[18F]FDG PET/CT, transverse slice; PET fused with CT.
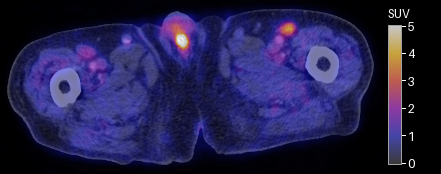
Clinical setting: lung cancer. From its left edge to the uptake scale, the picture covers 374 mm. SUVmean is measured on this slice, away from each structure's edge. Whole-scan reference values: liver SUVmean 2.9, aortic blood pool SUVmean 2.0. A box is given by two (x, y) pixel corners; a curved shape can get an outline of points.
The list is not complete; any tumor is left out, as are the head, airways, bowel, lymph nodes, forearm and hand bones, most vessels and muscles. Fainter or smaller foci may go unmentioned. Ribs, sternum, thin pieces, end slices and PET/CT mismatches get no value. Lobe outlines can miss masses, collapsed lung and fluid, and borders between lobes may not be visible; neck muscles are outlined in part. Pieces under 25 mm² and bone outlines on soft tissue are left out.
Level of the upper thighs, below the pelvic bones.
| Structure | Location | Uptake |
|---|---|---|
| left gluteus maximus | (271, 98)-(330, 129) | mean SUV 0.9 |
| right gluteus maximus | (65, 124)-(130, 151) | mean SUV 0.9 |
| left femur | (306, 45)-(338, 83) | mean SUV 0.5 |
| right femur | (50, 68)-(80, 107) | mean SUV 0.5 |
A focus of increased uptake lies in the region below the hip bones, right of the midline, at (177, 34)-(186, 46); peak above the display maximum of SUV 5.